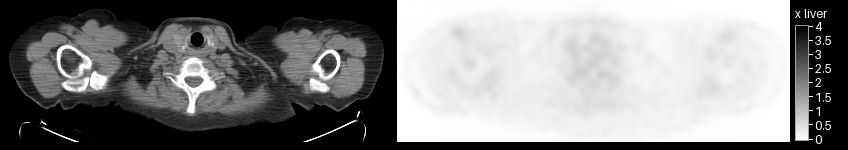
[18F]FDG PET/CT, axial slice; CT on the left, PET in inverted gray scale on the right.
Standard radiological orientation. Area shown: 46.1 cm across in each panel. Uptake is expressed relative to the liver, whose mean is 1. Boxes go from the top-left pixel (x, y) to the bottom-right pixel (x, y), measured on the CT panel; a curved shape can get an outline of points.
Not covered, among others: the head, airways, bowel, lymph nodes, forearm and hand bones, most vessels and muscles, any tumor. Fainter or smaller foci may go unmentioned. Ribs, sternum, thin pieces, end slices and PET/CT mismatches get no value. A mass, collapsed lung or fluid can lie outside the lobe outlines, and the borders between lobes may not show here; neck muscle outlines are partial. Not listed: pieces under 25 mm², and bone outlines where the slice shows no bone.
The slice passes through the lower neck.
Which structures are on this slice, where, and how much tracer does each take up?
Right lobe of the thyroid: (176, 36) to (181, 49). Left paraspinal muscles (part), (198, 92) to (222, 110), about 0.5 x liver. The right paraspinal muscles (part) are at (160, 85) to (185, 107), about 0.4 x liver. Right clavicle: (90, 73) to (106, 87). Left humerus (313, 49) to (339, 78): about 0.3 x liver. Right humerus (57, 45) to (90, 79): about 0.4 x liver. The left scapula is at (311, 79) to (326, 90). Right scapula at (64, 74) to (89, 90). The cervical vertebrae (parts of two levels) are at (184, 58) to (201, 66) and outline (184, 66) (188, 71) (202, 67) (223, 74) (223, 77) (213, 82) (215, 86) (212, 89) (203, 90) (197, 95) (193, 112) (188, 111) (190, 99) (187, 92) (164, 75) (179, 75).